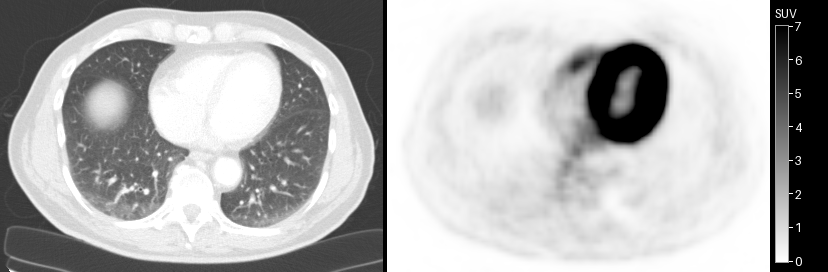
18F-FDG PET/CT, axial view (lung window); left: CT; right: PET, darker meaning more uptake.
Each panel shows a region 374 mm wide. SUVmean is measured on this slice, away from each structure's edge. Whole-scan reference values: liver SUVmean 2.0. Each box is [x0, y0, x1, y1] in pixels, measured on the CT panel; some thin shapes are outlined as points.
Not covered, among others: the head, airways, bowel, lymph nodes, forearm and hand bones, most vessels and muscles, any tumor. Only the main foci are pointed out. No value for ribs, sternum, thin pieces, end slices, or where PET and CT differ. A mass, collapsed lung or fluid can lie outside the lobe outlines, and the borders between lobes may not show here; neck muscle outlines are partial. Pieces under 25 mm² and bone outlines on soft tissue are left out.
Chest.
Left lower lobe [220, 110, 330, 226]: SUVmean 0.6, well below the liver. Right lower lobe, [62, 77, 188, 220], SUVmean 0.7, well below the liver. The right middle lobe is at [69, 40, 175, 105], SUVmean 0.5, well below the liver. The left upper lobe is at [266, 44, 328, 125], SUVmean 0.4, well below the liver. Myocardium, outline 252,50 265,53 278,66 282,80 281,103 273,120 258,136 245,142 234,142 231,137 258,123 271,105 274,78 268,64 256,57 246,59 233,73 227,92 211,120 206,104 223,69 240,53, above SUV 7, the top of the scale. The left atrium is at [206, 123, 230, 140]. Right atrium, [148, 81, 204, 142], SUVmean 1.6, below the liver. Left ventricle [212, 58, 273, 136]: above SUV 7, the top of the scale. The right ventricle is at [172, 50, 239, 109], SUVmean 5.8, well above the liver. Aorta [214, 158, 241, 185]: SUVmean 1.2, below the liver. The left deep back muscles are at [196, 227, 247, 249], SUVmean 0.8. Right deep back muscles [136, 226, 184, 246]: SUVmean 0.8. Sternum at [189, 36, 199, 42]. Vertebrae (parts of two levels) [166, 166, 211, 219] and [177, 220, 204, 239]: SUVmean 1.9. Right ribs: [94, 32, 118, 48] and [62, 61, 74, 77] and [54, 90, 62, 109] and [59, 124, 64, 146] and [63, 167, 91, 213] and outline 167,199 171,202 171,209 153,225 119,225 128,221 142,220 160,209. The left ribs are at [274, 37, 287, 45] and [313, 61, 325, 77] and [329, 95, 338, 114] and [329, 130, 335, 152] and [305, 173, 327, 211] and outline 214,202 231,222 254,229 276,229 276,233 245,234 226,230 210,211.